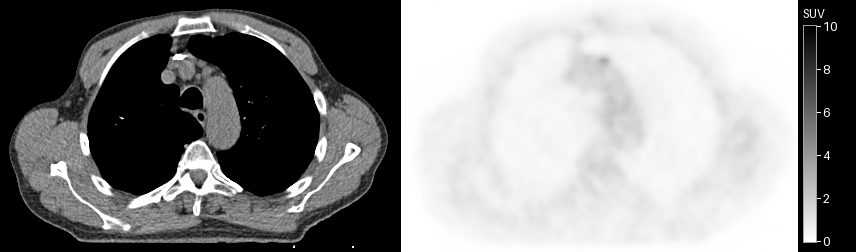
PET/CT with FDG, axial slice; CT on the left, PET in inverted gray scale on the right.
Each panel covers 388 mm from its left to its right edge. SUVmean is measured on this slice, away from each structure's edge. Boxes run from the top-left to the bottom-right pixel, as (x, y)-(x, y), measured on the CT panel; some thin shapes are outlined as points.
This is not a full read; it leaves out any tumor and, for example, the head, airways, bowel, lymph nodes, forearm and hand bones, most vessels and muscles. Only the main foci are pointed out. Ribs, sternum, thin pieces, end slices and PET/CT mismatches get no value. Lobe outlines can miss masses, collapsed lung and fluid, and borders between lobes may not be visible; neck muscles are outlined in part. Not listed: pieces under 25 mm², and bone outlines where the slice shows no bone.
Thoracic level.
Anatomy and uptake:
- Lower lobe of the left lung: (222, 167)-(297, 194)
- Upper lobe of the left lung: (188, 33)-(318, 177); mean SUV 0.4
- Upper lobe of the right lung: (88, 35)-(201, 192); mean SUV 0.4
- Aorta: (207, 81)-(238, 148); mean SUV 1.8
- Left paraspinal muscles: (204, 195)-(238, 215); mean SUV 0.7
- Right paraspinal muscles: (164, 192)-(193, 215); mean SUV 0.8
- Left scapula: outline (349, 143) (357, 146) (359, 152) (352, 159) (338, 166) (305, 200) (301, 209) (289, 211) (326, 178) (343, 157)
- Right scapula: outline (61, 161) (65, 163) (72, 189) (100, 212) (118, 217) (127, 227) (120, 227) (116, 223) (105, 228) (98, 213) (74, 194) (67, 181) (51, 174) (51, 166); mean SUV 0.9
- Sternum: (174, 17)-(213, 35)
- Vertebrae (parts of two levels): (181, 141)-(215, 169) and outline (208, 173) (214, 180) (232, 189) (235, 192) (233, 195) (217, 191) (196, 192) (185, 188) (172, 199) (165, 199) (165, 192) (171, 187) (180, 186) (181, 178) (185, 175) (189, 176) (196, 189) (201, 190) and (193, 198)-(200, 214); mean SUV 1.2
- Right ribs: (99, 36)-(140, 85) and (81, 135)-(89, 154) and outline (180, 165) (182, 167) (180, 176) (157, 202) (131, 206) (134, 200) (171, 180) and (93, 176)-(112, 194)
- Left ribs: (242, 26)-(284, 54) and (315, 92)-(324, 114) and (315, 138)-(324, 160) and (214, 165)-(241, 191) and (287, 178)-(310, 197)